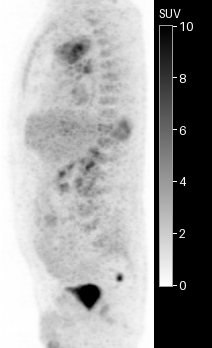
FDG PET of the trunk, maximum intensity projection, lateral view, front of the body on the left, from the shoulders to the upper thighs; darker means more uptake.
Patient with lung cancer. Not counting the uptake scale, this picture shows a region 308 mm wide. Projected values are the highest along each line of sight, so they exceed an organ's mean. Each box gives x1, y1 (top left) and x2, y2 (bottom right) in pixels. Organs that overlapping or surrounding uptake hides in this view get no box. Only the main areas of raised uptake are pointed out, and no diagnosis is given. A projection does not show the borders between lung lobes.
| Structure | Location | Uptake |
|---|---|---|
| liver | x1=20 y1=107 x2=117 y2=176 | projected value about SUV 3.1 |
| urinary bladder | x1=60 y1=281 x2=103 y2=312 | peak above SUV 10, the top of the scale |
| kidney region | x1=48 y1=137 x2=105 y2=200 | peak SUV 8.0 in this picture |
Increased uptake at the level of the chest covers x1=53 y1=35 x2=91 y2=81 (peak SUV 8.9 in this picture). Focal uptake at the level of the abdomen, at x1=81 y1=185 x2=91 y2=196: peak SUV 5.5 in this picture. There is a focus of increased uptake at the level of the abdomen (peak SUV 5.4 in this picture), at x1=97 y1=123 x2=105 y2=131. There is a focus of increased uptake at the level of the abdomen (peak SUV 5.0 in this picture), at x1=98 y1=156 x2=104 y2=162. Focal uptake at the level of the abdomen, at x1=97 y1=137 x2=110 y2=147: peak SUV 4.8 in this picture.
Further areas of uptake project over the abdomen or pelvis at x1=108 y1=119 x2=130 y2=141 and x1=115 y1=272 x2=123 y2=282; highest among them: peak SUV 9.8 in this picture.